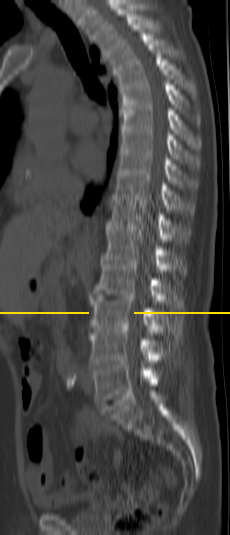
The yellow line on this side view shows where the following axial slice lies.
The line crosses the L3 vertebral body.
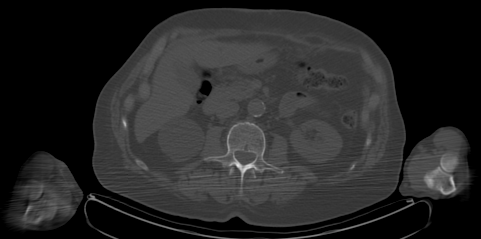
Transverse CT slice, bone window.
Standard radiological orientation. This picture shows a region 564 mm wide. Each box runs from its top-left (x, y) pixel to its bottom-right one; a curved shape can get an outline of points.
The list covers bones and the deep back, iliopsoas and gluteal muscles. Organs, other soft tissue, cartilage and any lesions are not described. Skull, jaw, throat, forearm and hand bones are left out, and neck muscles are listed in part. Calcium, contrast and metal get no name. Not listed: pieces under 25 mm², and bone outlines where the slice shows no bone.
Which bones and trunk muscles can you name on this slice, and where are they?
Labeled structures:
L3: outline (245, 122) (256, 125) (262, 131) (262, 158) (266, 163) (282, 170) (281, 173) (272, 169) (260, 172) (251, 167) (243, 173) (241, 184) (241, 172) (234, 164) (224, 166) (217, 160) (205, 160) (208, 157) (223, 156) (228, 151) (227, 136) (230, 129)
Right rib 12: (136, 160) to (146, 169)
Left paraspinal muscles: (246, 173) to (299, 204)
Right paraspinal muscles: (181, 165) to (236, 201)
Left psoas muscle: (269, 135) to (286, 163)
Right psoas muscle: (204, 127) to (221, 155)